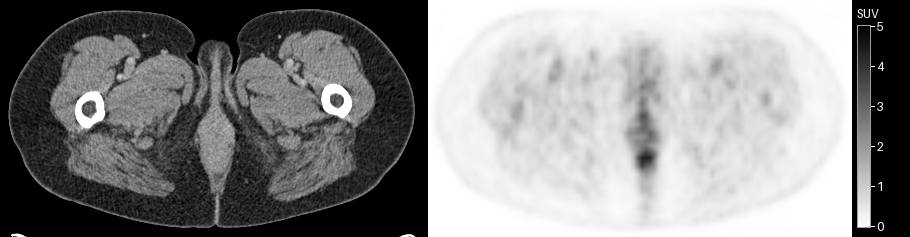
18F-FDG PET/CT, transverse slice; CT on the left, PET in inverted gray scale on the right.
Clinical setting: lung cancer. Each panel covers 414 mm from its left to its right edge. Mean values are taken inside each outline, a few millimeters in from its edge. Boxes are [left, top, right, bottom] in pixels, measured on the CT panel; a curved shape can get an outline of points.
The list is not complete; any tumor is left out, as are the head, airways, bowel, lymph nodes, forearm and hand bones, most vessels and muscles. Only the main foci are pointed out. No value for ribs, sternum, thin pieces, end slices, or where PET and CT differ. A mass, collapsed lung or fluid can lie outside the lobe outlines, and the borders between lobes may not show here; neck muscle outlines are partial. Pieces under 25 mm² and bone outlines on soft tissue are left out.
Level of the upper thighs, below the pelvic bones.
The left gluteus maximus is at [275, 128, 349, 192], SUVmean 0.6. Right gluteus maximus, [73, 138, 166, 192], SUVmean 0.6. The left femur is at [321, 84, 351, 117], SUVmean 1.1. Right femur [75, 91, 105, 128]: SUVmean 1.3.
There is a focus of increased uptake in the region below the hip bones, near the midline (peak SUV 4.3 in this picture), at [213, 155, 222, 161].